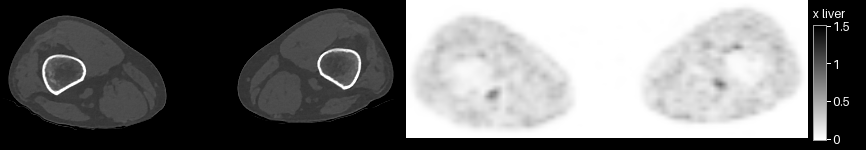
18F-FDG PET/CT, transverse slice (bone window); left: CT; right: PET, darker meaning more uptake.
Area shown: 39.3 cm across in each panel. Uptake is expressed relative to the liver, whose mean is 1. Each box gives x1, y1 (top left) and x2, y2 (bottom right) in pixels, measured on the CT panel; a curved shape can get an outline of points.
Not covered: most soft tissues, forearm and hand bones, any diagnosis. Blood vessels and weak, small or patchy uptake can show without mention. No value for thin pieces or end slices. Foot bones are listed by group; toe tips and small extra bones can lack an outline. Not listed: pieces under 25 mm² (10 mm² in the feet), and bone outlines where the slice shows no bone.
The slice passes through the thighs.
[{"structure": "left femur", "location": "x1=317 y1=48 x2=361 y2=88", "uptake": "about 0.1 x liver"}, {"structure": "right femur", "location": "x1=41 y1=54 x2=86 y2=94", "uptake": "about 0.1 x liver"}]